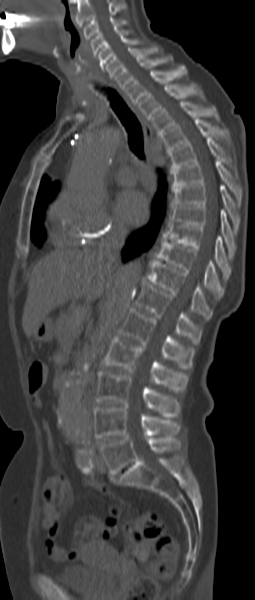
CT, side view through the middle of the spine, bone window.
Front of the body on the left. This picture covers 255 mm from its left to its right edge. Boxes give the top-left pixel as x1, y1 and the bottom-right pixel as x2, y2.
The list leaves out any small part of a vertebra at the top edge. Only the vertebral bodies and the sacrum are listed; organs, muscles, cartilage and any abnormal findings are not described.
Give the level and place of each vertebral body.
Vertebral levels from the top down:
C2: x1=75 y1=0 x2=95 y2=26 (cut by the top edge)
C3: x1=84 y1=22 x2=98 y2=35
C4: x1=92 y1=37 x2=104 y2=47
C5: x1=95 y1=48 x2=110 y2=56
C6: x1=101 y1=57 x2=119 y2=68
C7: x1=110 y1=69 x2=130 y2=85
T1: x1=128 y1=84 x2=144 y2=99
T2: x1=140 y1=99 x2=158 y2=114
T3: x1=153 y1=112 x2=171 y2=130
T4: x1=163 y1=127 x2=184 y2=148
T5: x1=171 y1=146 x2=194 y2=166
T6: x1=174 y1=165 x2=202 y2=185
T7: x1=174 y1=186 x2=205 y2=203
T8: x1=173 y1=207 x2=205 y2=225
T9: x1=169 y1=227 x2=202 y2=246
T10: x1=159 y1=244 x2=194 y2=268
T11: x1=150 y1=264 x2=184 y2=290
T12: x1=137 y1=284 x2=169 y2=314
L1: x1=123 y1=312 x2=153 y2=341
L2: x1=106 y1=341 x2=139 y2=368
L3: x1=98 y1=372 x2=130 y2=401
L4: x1=95 y1=408 x2=127 y2=435
L5: x1=102 y1=440 x2=135 y2=471
Sacrum and coccyx: x1=117 y1=456 x2=200 y2=590